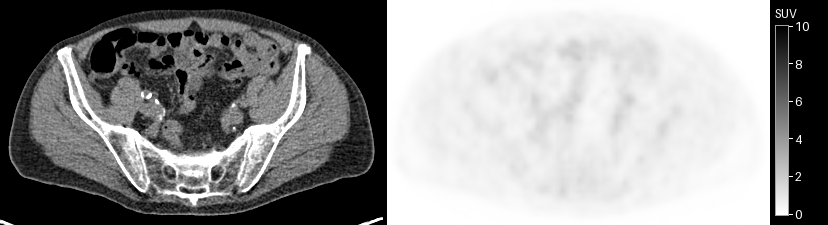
FDG PET/CT, axial slice; left: CT; right: PET, darker meaning more uptake.
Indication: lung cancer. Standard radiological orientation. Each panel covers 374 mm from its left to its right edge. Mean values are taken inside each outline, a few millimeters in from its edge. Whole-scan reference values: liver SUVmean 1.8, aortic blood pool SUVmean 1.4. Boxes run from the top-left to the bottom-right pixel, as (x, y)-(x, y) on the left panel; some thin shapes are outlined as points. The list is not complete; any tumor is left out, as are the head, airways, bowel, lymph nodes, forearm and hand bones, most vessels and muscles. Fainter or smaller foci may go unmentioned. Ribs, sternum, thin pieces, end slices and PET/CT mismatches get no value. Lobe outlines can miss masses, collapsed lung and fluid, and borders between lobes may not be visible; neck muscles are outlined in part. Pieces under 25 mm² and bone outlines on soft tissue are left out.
Pelvis.
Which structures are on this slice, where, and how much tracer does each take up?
| Structure | Location | Uptake |
|---|---|---|
| left iliac artery | (240, 98)-(246, 106) | - |
| right iliac artery | (141, 90)-(151, 99) | - |
| left iliac vein | (227, 109)-(243, 123) | - |
| right iliac vein | (140, 103)-(155, 117) | - |
| right deep back muscles | (164, 195)-(185, 203) | - |
| left gluteus maximus | outline (318, 149) (328, 149) (325, 162) (284, 180) (259, 196) (250, 197) (273, 170) | SUVmean about 0.5 |
| right gluteus maximus | outline (47, 149) (66, 150) (102, 164) (131, 186) (137, 197) (124, 196) (105, 183) (55, 162) (47, 154) | SUVmean about 0.5 |
| left gluteus medius | outline (324, 70) (334, 76) (345, 98) (346, 117) (342, 132) (272, 165) (278, 147) (320, 109) | SUVmean about 0.6 |
| right gluteus medius | outline (41, 81) (48, 81) (51, 86) (52, 105) (58, 114) (73, 129) (100, 144) (111, 155) (112, 163) (74, 149) (47, 148) (36, 139) (32, 129) (32, 106) (33, 95) | SUVmean about 0.6 |
| left gluteus minimus | outline (307, 60) (316, 61) (323, 69) (320, 102) (314, 114) (300, 128) (289, 132) (306, 105) | SUVmean about 0.6 |
| right gluteus minimus | outline (56, 69) (62, 73) (66, 99) (97, 137) (76, 128) (59, 111) (52, 94) (52, 75) | SUVmean about 0.6 |
| left iliopsoas | (244, 55)-(297, 123) | SUVmean about 0.7 |
| right iliopsoas | (81, 76)-(142, 123) | SUVmean about 0.6 |
| left ilium | outline (301, 44) (309, 49) (303, 60) (305, 105) (299, 117) (280, 136) (259, 179) (246, 191) (241, 191) (244, 163) (252, 145) (249, 127) (272, 123) (289, 105) | SUVmean about 0.9 |
| right ilium | outline (64, 47) (71, 49) (78, 82) (95, 114) (113, 126) (134, 132) (134, 145) (140, 155) (146, 184) (143, 191) (130, 182) (103, 136) (73, 108) (66, 73) (56, 54) | SUVmean about 0.8 |
| sacrum | (135, 132)-(251, 203) | SUVmean about 0.9 |